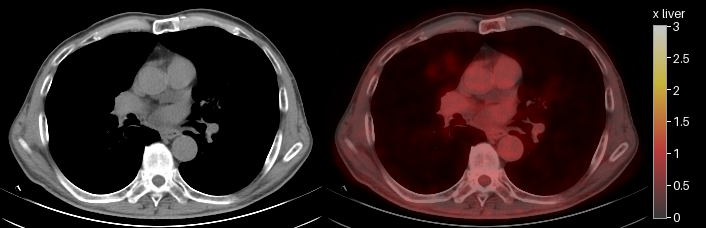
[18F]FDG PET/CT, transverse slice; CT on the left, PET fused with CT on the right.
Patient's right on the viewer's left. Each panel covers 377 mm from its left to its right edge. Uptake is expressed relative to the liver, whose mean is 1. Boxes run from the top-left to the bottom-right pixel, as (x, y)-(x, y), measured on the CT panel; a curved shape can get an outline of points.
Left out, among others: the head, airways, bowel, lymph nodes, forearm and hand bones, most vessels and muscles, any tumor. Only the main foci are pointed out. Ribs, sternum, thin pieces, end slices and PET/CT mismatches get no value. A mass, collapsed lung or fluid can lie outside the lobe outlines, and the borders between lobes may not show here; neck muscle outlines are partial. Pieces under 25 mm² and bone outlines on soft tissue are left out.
Thoracic level.
[{"structure": "lower lobe of the left lung", "location": "(179, 116)-(277, 194)", "uptake": "about 0.2 x liver"}, {"structure": "lower lobe of the right lung", "location": "(47, 111)-(159, 193)", "uptake": "about 0.2 x liver"}, {"structure": "middle lobe of the right lung", "location": "(91, 102)-(113, 112)"}, {"structure": "upper lobe of the left lung", "location": "(159, 27)-(278, 123)", "uptake": "about 0.2 x liver"}, {"structure": "upper lobe of the right lung", "location": "(45, 33)-(155, 116)", "uptake": "about 0.2 x liver"}, {"structure": "aorta", "location": "(138, 66)-(166, 94) and (172, 135)-(196, 161)", "uptake": "about 0.8 x liver"}, {"structure": "pulmonary artery", "location": "(166, 58)-(193, 90) and (118, 101)-(142, 115) and (209, 124)-(217, 133)", "uptake": "about 0.7 x liver"}, {"structure": "left paraspinal muscles", "location": "(160, 196)-(198, 213)", "uptake": "about 0.4 x liver"}, {"structure": "right paraspinal muscles", "location": "(123, 196)-(152, 212)", "uptake": "about 0.4 x liver"}, {"structure": "left scapula", "location": "(284, 143)-(301, 160)"}, {"structure": "right scapula", "location": "(21, 141)-(27, 148)"}, {"structure": "sternum", "location": "(152, 17)-(180, 33)"}, {"structure": "vertebrae (parts of two levels)", "location": "(128, 144)-(185, 202) and (151, 193)-(161, 204)"}, {"structure": "right ribs", "location": "(84, 34)-(97, 43) and (53, 49)-(68, 63) and (41, 77)-(51, 94) and (40, 115)-(48, 144) and outline (139, 172) (142, 178) (126, 196) (108, 202) (79, 199) (62, 183) (65, 179) (86, 193) (104, 195) (125, 189)"}, {"structure": "left ribs", "location": "(235, 29)-(248, 37) and (265, 50)-(280, 72) and (279, 90)-(287, 111) and (264, 135)-(281, 172) and outline (175, 171) (194, 191) (220, 197) (221, 201) (228, 203) (208, 203) (189, 197) (174, 179)"}]